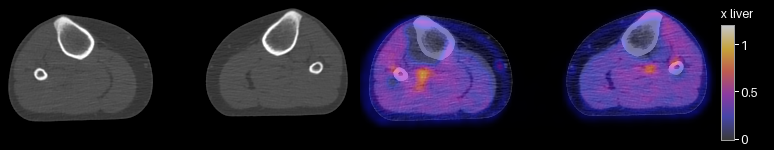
PET/CT with FDG, transverse slice (bone window); left: CT; right: fused PET/CT.
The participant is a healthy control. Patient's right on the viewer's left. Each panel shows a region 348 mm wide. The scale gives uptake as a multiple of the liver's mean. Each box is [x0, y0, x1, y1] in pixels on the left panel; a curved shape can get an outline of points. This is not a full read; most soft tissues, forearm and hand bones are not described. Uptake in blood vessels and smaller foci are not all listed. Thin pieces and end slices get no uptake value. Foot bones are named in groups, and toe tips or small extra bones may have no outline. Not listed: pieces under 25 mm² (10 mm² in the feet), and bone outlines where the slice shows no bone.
The slice passes through the lower legs.
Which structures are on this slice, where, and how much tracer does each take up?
| Structure | Location | Uptake |
|---|---|---|
| left fibula | [309, 61, 323, 74] | - |
| right fibula | [34, 67, 47, 80] | - |
| left tibia | [261, 10, 301, 56] | mean uptake 0.1 times the liver's |
| right tibia | [53, 16, 94, 60] | mean uptake 0.1 times the liver's |